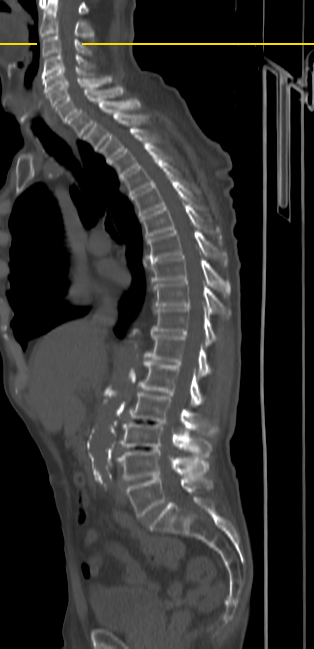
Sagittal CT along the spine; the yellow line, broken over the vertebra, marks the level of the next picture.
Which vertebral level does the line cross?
The line runs through the body of C3.
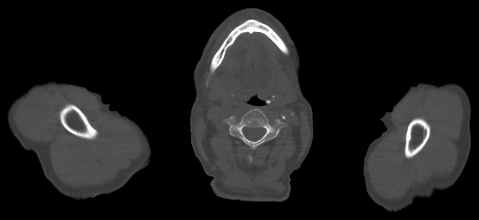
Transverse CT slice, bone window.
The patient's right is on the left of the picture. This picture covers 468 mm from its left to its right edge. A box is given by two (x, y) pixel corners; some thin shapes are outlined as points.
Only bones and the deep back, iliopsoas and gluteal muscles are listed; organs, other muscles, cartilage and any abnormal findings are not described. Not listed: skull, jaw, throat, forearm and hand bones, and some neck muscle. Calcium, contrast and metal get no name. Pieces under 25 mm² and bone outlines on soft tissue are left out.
C3 vertebra: (225, 109)-(284, 148). Left humerus at (404, 116)-(430, 158). The right humerus is at (58, 103)-(96, 139).